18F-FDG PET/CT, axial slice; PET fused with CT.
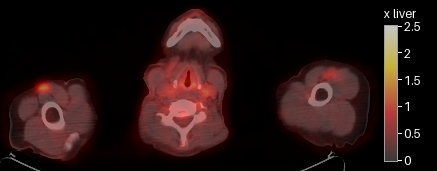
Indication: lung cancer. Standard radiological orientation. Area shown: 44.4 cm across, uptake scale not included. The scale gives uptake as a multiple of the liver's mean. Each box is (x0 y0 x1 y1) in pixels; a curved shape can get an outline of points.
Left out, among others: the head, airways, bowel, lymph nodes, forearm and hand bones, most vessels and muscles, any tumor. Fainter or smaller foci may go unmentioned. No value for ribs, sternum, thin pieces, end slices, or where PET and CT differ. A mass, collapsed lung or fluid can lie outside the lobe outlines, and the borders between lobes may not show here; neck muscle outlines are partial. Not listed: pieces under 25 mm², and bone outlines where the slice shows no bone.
Level of the middle cervical spine.
| Structure | Location | Uptake |
|---|---|---|
| left deep back muscles (part) | (192 127 204 140) | - |
| right deep back muscles (part) | (162 131 174 139) | - |
| left humerus | (309 82 333 105) | mean uptake 0.2 times the liver's |
| right humerus | (41 101 63 128) | mean uptake 0.3 times the liver's |
| cervical vertebrae (parts of two levels) | (173 100 195 112) and outline 171,106 184,113 194,109 192,114 171,117 180,128 185,128 200,112 205,116 189,128 183,145 180,132 171,125 163,124 159,115 167,116 | - |